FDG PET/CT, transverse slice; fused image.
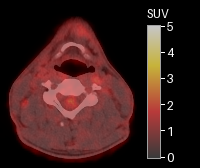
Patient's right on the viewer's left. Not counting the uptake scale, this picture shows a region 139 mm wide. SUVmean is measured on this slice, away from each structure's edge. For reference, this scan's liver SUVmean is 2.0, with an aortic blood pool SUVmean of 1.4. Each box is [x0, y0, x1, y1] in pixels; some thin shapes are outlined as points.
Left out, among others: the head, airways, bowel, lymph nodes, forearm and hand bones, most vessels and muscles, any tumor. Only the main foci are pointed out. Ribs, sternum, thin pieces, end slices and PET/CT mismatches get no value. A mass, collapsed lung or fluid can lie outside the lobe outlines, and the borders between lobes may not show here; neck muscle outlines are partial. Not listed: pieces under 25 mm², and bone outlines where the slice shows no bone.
Middle of the neck.
| Structure | Location | Uptake |
|---|---|---|
| cervical vertebra | [43, 78, 96, 117] and [91, 84, 99, 90] | SUVmean 1.2 |